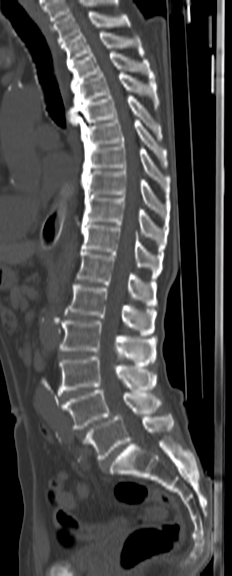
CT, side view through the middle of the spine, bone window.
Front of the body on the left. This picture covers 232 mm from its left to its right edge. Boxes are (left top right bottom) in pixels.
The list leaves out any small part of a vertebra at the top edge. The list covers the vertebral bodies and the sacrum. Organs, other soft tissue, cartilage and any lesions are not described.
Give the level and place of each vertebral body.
[{"structure": "T1", "location": "(45 0 67 17) (cut by the top edge)"}, {"structure": "T2", "location": "(56 18 77 38)"}, {"structure": "T3", "location": "(64 37 88 59)"}, {"structure": "T4", "location": "(69 57 98 80)"}, {"structure": "T5", "location": "(72 78 107 101)"}, {"structure": "T6", "location": "(74 99 116 122)"}, {"structure": "T7", "location": "(81 123 122 149)"}, {"structure": "T8", "location": "(83 147 126 172)"}, {"structure": "T9", "location": "(81 174 126 194)"}, {"structure": "T10", "location": "(84 196 124 221)"}, {"structure": "T11", "location": "(83 225 119 251)"}, {"structure": "T12", "location": "(78 252 113 282)"}, {"structure": "L1", "location": "(69 285 106 314)"}, {"structure": "L2", "location": "(61 321 99 350)"}, {"structure": "L3", "location": "(61 357 99 389)"}, {"structure": "L4", "location": "(64 390 107 428)"}, {"structure": "L5", "location": "(86 417 128 457)"}, {"structure": "sacrum and coccyx", "location": "(110 435 207 563)"}]